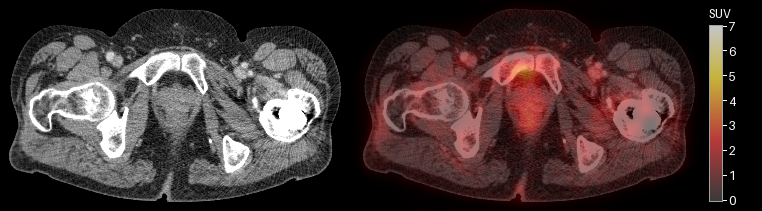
[18F]FDG PET/CT, axial view; CT on the left, PET fused with CT on the right.
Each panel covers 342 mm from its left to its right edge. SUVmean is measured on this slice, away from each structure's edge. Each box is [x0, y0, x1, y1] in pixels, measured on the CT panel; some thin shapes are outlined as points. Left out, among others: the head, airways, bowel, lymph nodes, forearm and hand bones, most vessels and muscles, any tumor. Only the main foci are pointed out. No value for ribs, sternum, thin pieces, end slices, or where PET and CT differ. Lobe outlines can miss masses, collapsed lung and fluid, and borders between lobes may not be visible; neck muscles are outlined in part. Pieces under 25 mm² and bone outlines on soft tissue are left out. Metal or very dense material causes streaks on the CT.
The slice passes through the pelvis.
On this slice:
Right femoral artery: [106, 51, 114, 61]
Right femoral vein: [114, 56, 122, 65]
Left gluteus maximus: [191, 146, 310, 185]; mean SUV 0.7
Right gluteus maximus: [23, 131, 153, 185]; mean SUV 0.7
Left iliopsoas muscle: [257, 76, 274, 90]
Right iliopsoas muscle: [74, 52, 102, 76]; mean SUV 0.8
Left ischium: [223, 136, 248, 172]; mean SUV 1.3
Left pubis: [181, 54, 206, 93]; mean SUV 2.1
Right ischium: [98, 109, 127, 158]; mean SUV 1.3
Right pubis: [133, 52, 179, 84]; mean SUV 2.1
Left femur: [253, 88, 320, 142]; mean SUV 1.0
Right femur: [29, 81, 114, 130]; mean SUV 0.9